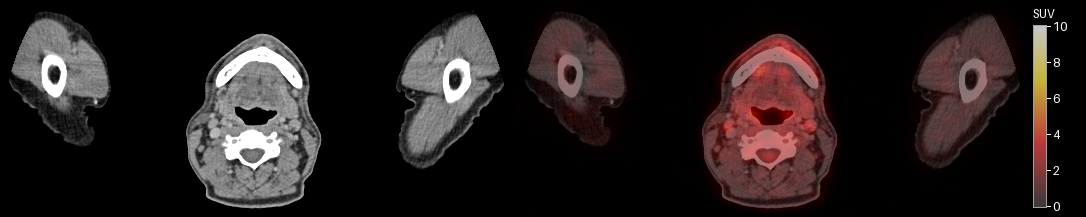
[18F]FDG PET/CT, transverse slice; left: CT; right: fused PET/CT.
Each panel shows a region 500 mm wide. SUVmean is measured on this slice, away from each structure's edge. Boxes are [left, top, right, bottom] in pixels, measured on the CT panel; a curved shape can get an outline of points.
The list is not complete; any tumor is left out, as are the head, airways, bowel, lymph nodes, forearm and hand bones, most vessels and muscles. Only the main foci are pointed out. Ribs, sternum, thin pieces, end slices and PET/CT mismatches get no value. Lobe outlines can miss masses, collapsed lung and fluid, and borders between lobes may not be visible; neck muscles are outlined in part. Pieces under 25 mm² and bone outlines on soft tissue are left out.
Level of the upper cervical spine.
Left humerus, [443, 58, 470, 103], mean SUV 0.7. The right humerus is at [42, 53, 66, 97], mean SUV 0.8. Cervical vertebra, [223, 131, 280, 168], mean SUV 2.4.
A focus of increased uptake lies at the level of the upper neck, over 4 cm in front of the spine, near the midline, at [238, 65, 251, 76]; SUV up to 4.6 here. Focal uptake at the level of the upper neck, right of the midline, in front of the spine, at [229, 108, 241, 122]: SUV up to 4.4 here. There is a focus of increased uptake at the level of the upper neck, left of the midline, in front of the spine (SUV up to 4.1 here), at [268, 111, 277, 119]. There is a focus of increased uptake at the level of the upper neck, over 4 cm in front of the spine (SUV up to 3.6 here), at [261, 41, 289, 60].